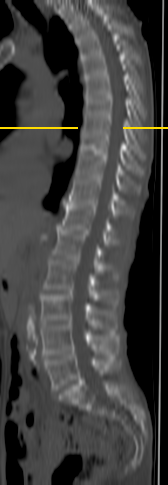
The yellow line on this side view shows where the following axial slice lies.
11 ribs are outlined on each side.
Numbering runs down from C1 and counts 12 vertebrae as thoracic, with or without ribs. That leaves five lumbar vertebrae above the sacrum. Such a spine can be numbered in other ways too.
Level: T8.
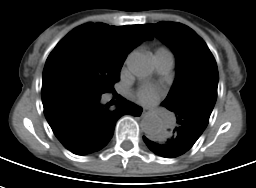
Transverse CT slice, soft-tissue window.
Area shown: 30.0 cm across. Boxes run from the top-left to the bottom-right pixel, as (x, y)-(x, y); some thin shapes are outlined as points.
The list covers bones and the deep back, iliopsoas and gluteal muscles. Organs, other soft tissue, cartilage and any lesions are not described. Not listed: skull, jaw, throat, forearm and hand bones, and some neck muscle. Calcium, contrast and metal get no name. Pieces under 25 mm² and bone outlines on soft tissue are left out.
| Structure | Location |
|---|---|
| part of T7 | (122, 157)-(127, 166) |
| T8 vertebra | outline (124, 117) (131, 118) (137, 124) (137, 147) (148, 155) (150, 161) (147, 162) (135, 154) (123, 156) (119, 153) (106, 159) (101, 158) (103, 152) (116, 145) (116, 127) |
| left 4th rib | (208, 45)-(218, 61) |
| left 5th rib | (218, 83)-(222, 97) |
| left 6th rib | (209, 110)-(216, 125) |
| left 7th rib | (191, 136)-(203, 154) |
| left 8th rib | (145, 152)-(174, 163) |
| right 4th rib | (43, 42)-(55, 60) |
| right 5th rib | (36, 79)-(41, 92) |
| right 6th rib | (37, 101)-(42, 114) |
| right 7th rib | (44, 122)-(52, 138) |
| right 8th rib | (64, 151)-(89, 161) and (99, 153)-(104, 157) |
| sternum | (119, 16)-(145, 24) |
| left scapula | (201, 122)-(229, 150) |
| right scapula | (24, 118)-(47, 147) |
| left deep back muscles | (128, 158)-(156, 172) |
| right deep back muscles | (97, 156)-(121, 169) |